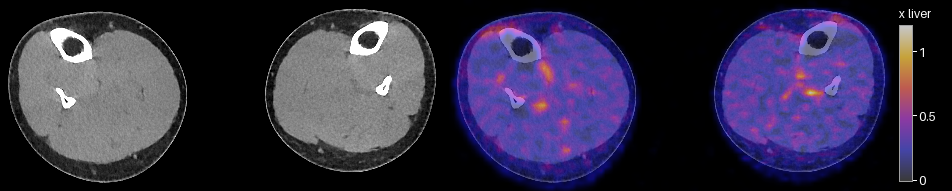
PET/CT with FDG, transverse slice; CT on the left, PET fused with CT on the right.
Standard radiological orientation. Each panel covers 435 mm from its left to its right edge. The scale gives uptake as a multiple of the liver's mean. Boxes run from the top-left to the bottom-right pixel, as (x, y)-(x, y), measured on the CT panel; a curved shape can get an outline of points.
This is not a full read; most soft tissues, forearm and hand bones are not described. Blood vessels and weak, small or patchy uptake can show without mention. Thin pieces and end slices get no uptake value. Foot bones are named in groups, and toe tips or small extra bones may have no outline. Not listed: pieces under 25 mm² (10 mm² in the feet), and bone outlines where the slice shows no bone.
Lower legs.
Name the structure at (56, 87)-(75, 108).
Right fibula.
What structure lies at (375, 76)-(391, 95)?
Left fibula.
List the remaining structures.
Left tibia: (349, 21)-(388, 55); mean uptake 0.1 times the liver's
Right tibia: (50, 27)-(92, 63); mean uptake 0.1 times the liver's